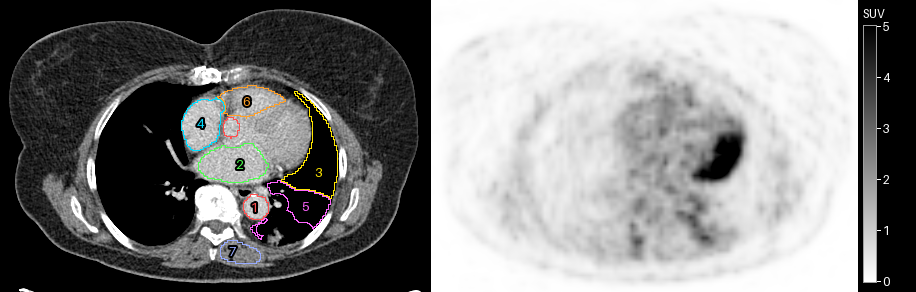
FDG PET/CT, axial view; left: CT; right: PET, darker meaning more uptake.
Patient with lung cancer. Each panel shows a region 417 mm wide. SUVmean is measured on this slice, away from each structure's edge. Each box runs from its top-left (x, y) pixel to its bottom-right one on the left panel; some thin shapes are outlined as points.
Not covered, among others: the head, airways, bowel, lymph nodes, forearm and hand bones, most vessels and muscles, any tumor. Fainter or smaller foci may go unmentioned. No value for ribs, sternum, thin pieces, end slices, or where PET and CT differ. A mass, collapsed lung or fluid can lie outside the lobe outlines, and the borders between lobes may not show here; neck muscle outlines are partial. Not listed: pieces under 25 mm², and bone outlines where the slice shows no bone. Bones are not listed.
Chest.
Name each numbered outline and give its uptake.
1: aorta, SUVmean about 2.2
2: left atrium, SUVmean about 1.9
3: left upper lobe, SUVmean about 0.7
4: right atrium, SUVmean about 1.8
5: left lower lobe, SUVmean about 0.6
6: right ventricle, SUVmean about 1.9
7: left deep back muscles, SUVmean about 1.3
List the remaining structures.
Right lower lobe: (97, 170) to (205, 244); SUVmean about 0.7
Right middle lobe: (95, 83) to (213, 176); SUVmean about 0.6
Myocardium: outline (284, 102) (296, 103) (306, 111) (311, 122) (311, 141) (296, 166) (274, 172) (269, 165) (293, 153) (298, 146) (300, 120) (294, 113) (286, 112) (265, 129) (258, 130) (247, 122) (247, 117); SUVmean about 3.0
Left ventricle: (241, 113) to (300, 164); SUVmean about 2.3
Right deep back muscles: (174, 237) to (209, 261); SUVmean about 1.6